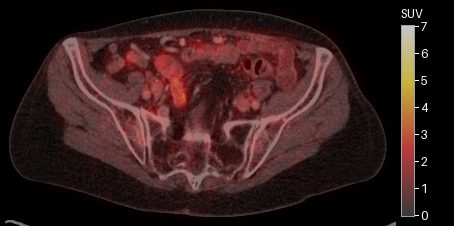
[18F]FDG PET/CT, axial slice; fused image.
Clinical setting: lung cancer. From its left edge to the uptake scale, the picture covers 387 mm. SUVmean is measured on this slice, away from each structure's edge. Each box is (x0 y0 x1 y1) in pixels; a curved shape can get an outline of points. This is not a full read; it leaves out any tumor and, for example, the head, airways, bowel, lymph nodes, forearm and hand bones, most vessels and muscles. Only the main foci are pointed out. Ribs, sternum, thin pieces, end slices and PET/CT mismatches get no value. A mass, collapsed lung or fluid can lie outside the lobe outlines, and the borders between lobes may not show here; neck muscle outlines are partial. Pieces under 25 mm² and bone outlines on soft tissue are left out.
Pelvic level.
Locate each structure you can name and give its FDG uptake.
The left iliac artery is at (251 99 260 109). Right iliac artery: (142 88 149 98). Left iliac vein at (237 99 250 110). Right iliac vein at (151 84 161 95). Left paraspinal muscles at (205 179 221 189). Right paraspinal muscles: (164 174 186 187). Left gluteus maximus, outline 308,144 317,144 317,152 279,170 263,183 241,187 277,156, mean SUV 0.7. Right gluteus maximus, outline 65,128 78,128 123,151 143,165 153,184 144,183 109,161 71,146 62,138, mean SUV 0.7. Left gluteus medius outline 331,76 340,77 346,90 346,113 340,126 329,133 308,136 273,153 273,148 291,125 310,116 327,101: mean SUV 0.7. Right gluteus medius, outline 53,70 77,101 112,122 121,137 119,141 114,143 83,124 71,123 56,109 48,93 48,74, mean SUV 0.7. The left gluteus minimus is at (291 85 329 121). Right gluteus minimus at outline 64,54 73,80 104,112 80,100 67,86 60,70 60,57. The left iliacus muscle is at outline 311,61 312,80 303,95 280,112 265,112 265,102 277,91 289,90 297,84, mean SUV 0.9. The left psoas muscle is at (253 81 270 98), mean SUV 1.0. Right iliopsoas muscle, (85 62 144 101), mean SUV 0.8. The left iliac bone is at outline 318,48 326,48 332,56 324,70 317,98 284,124 260,166 244,177 256,122 287,110 307,92 313,80, mean SUV 1.0. Right iliac bone outline 68,37 75,37 90,81 116,101 140,110 146,141 141,161 131,152 110,111 77,84 73,64 64,46: mean SUV 1.0. Sacrum, (142 111 255 189), mean SUV 0.8.